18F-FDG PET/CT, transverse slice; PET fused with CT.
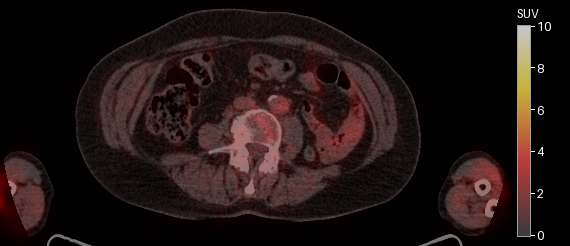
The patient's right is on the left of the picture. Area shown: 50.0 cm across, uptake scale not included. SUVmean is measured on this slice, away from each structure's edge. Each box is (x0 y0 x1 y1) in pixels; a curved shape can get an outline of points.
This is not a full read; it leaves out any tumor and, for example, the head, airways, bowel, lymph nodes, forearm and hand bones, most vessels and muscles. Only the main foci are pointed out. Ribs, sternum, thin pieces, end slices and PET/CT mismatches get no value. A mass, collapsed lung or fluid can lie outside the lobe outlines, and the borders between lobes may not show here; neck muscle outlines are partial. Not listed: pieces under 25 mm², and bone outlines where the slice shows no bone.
Abdomen.
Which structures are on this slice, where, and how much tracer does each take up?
Outlined structures:
- Inferior vena cava: (234 96 253 107)
- Left deep back muscles: (258 172 319 204); SUVmean about 0.8
- Right deep back muscles: (177 161 242 203); SUVmean about 0.7
- Left psoas: (283 116 302 157); SUVmean about 0.7
- Right psoas: (198 112 230 147); SUVmean about 0.8
- Vertebrae (parts of two levels): (209 110 280 171) and (238 158 247 169) and (260 161 268 171) and (246 181 253 192); SUVmean about 1.6